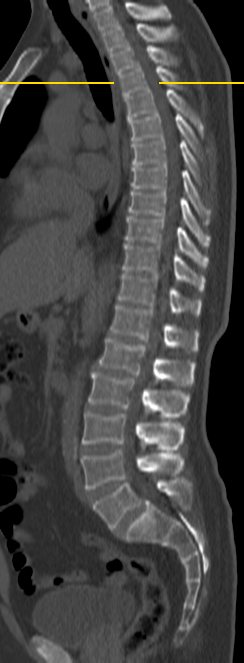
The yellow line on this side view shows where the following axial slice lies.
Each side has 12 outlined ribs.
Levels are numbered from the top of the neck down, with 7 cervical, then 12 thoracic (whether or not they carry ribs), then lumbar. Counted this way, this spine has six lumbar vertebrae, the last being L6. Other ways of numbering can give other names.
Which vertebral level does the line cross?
The slice is at T4.
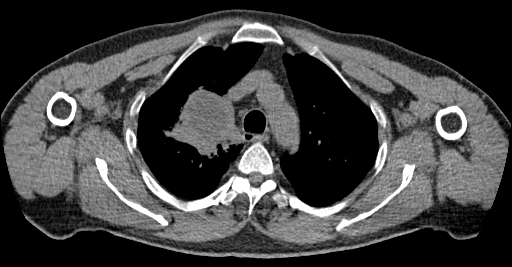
CT, axial slice, soft-tissue window.
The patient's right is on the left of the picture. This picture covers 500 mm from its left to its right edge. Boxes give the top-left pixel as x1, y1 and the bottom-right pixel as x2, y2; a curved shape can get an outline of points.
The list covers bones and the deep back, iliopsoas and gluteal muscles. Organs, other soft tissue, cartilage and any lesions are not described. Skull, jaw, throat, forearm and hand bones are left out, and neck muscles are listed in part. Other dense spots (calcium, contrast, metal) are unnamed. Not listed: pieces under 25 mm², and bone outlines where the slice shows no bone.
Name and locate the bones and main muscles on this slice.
Anatomy:
T4 vertebra: x1=238 y1=144 x2=273 y2=174 and outline 235,183 254,189 274,183 274,188 264,192 249,212 251,206 249,195 242,189 238,191 234,186
Part of T5: x1=221 y1=192 x2=234 y2=203 and x1=274 y1=195 x2=285 y2=205 and x1=235 y1=178 x2=248 y2=185 and x1=263 y1=181 x2=273 y2=185
Left 2nd rib: x1=312 y1=48 x2=350 y2=88
Left 3rd rib: x1=371 y1=104 x2=385 y2=126
Left 4th rib: x1=374 y1=143 x2=385 y2=175
Left 5th rib: outline 291,198 299,200 315,210 328,209 338,204 344,205 328,214 317,214 316,212 293,206 290,202
Right 2nd rib: x1=163 y1=44 x2=198 y2=82
Right 3rd rib: x1=131 y1=96 x2=143 y2=114
Right 4th rib: x1=127 y1=130 x2=136 y2=152
Right 5th rib: outline 143,172 181,203 203,199 233,177 217,203 183,209 155,194 144,180
Sternum: x1=232 y1=24 x2=282 y2=43
Left humerus: x1=436 y1=106 x2=466 y2=139
Right humerus: x1=47 y1=91 x2=76 y2=125
Left scapula: outline 407,164 414,164 414,168 406,185 370,214 337,228 343,219 350,220 371,210 395,191 401,184 403,170
Right scapula: outline 97,157 105,162 109,181 125,198 154,214 161,215 166,223 162,224 125,202 101,176 96,163
Left deep back muscles: x1=257 y1=197 x2=290 y2=225
Right deep back muscles: x1=217 y1=193 x2=247 y2=222